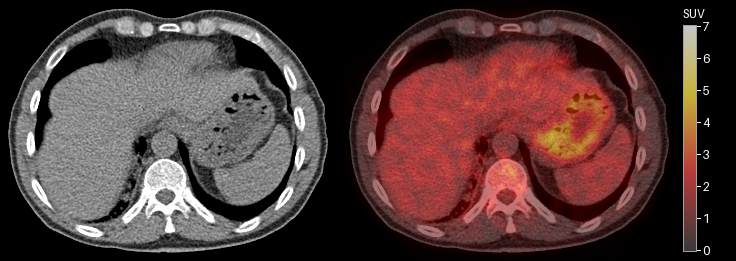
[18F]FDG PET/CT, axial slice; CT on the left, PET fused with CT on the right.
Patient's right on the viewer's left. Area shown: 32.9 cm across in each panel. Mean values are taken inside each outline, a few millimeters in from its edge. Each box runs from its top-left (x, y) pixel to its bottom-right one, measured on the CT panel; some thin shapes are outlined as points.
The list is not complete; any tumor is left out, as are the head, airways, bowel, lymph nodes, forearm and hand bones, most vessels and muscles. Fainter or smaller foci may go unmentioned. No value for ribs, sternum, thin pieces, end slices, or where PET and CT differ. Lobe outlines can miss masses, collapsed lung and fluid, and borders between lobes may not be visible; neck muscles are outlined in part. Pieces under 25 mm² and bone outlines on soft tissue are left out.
Level of the lung bases and upper abdomen.
Structures:
Liver: (37, 62) to (252, 218); SUVmean about 2.0
Left lower lobe: outline (181, 145) (186, 150) (187, 164) (198, 188) (214, 201) (230, 207) (249, 207) (263, 201) (278, 189) (291, 164) (292, 167) (278, 197) (258, 214) (239, 220) (213, 211) (197, 197) (182, 158) and (265, 65) to (287, 95)
Right lower lobe: (110, 202) to (127, 217) and (137, 139) to (146, 152)
Right middle lobe: outline (90, 41) (103, 42) (106, 55) (77, 64) (53, 81) (46, 96) (49, 115) (41, 124) (39, 140) (36, 141) (37, 107) (51, 73) (67, 53); SUVmean about 0.4
Left upper lobe: (236, 39) to (273, 67)
Spleen: (213, 124) to (290, 204); SUVmean about 1.8
Stomach: (187, 81) to (273, 167); SUVmean about 3.1; in or next to it: peak SUV 4.9 in this picture
Right ventricle: (167, 42) to (213, 72); SUVmean about 1.7
Aorta: (151, 130) to (176, 155); SUVmean about 1.4
Inferior vena cava: (136, 115) to (152, 129)
Left deep back muscles: (174, 215) to (223, 237); SUVmean about 0.8
Right deep back muscles: (116, 215) to (164, 238); SUVmean about 0.9
Vertebrae (parts of two levels): (144, 159) to (189, 217) and (165, 218) to (173, 232); SUVmean about 2.6
Right ribs: (47, 48) to (64, 67) and (31, 90) to (39, 109) and (27, 132) to (33, 154) and (31, 179) to (50, 206) and (122, 193) to (146, 222) and (76, 225) to (101, 235)
Left ribs: (284, 65) to (295, 87) and (294, 107) to (303, 127) and (296, 147) to (304, 167) and (276, 187) to (292, 208) and (185, 189) to (213, 221) and (237, 218) to (260, 231)